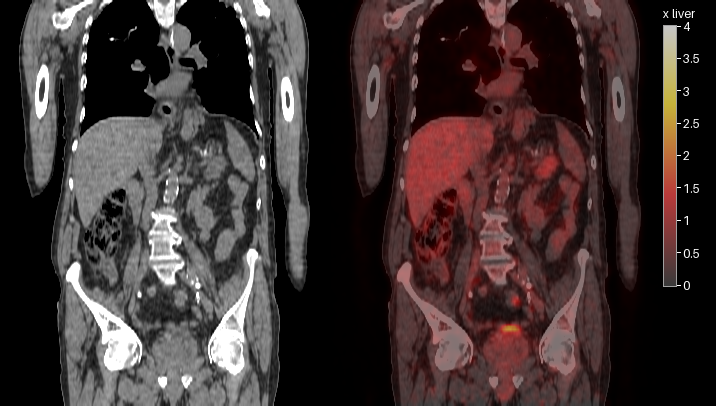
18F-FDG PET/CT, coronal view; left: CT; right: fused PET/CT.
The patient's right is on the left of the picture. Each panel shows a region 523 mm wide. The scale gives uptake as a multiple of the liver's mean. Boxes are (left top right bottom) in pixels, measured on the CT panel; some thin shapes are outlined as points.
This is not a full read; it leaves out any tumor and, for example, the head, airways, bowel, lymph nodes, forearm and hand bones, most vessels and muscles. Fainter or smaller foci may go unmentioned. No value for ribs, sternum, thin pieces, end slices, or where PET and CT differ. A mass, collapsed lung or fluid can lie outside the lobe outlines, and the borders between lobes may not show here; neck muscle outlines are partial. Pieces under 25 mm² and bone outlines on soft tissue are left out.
The plane lies in the middle of the trunk.
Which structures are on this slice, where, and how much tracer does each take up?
Anatomy and uptake:
- Left adrenal gland: (194 162 197 174) and (188 156 192 165)
- Urinary bladder: (153 328 195 364); peak uptake 2.5 times the liver's mean
- Liver: (74 116 163 227); mean uptake on this slice 1.1 times the whole liver's mean
- Left lower lobe: (194 72 256 130); mean uptake 0.2 times the liver's
- Right lower lobe: (81 72 153 133) and (141 50 168 83); mean uptake 0.2 times the liver's
- Right middle lobe: (87 59 136 83)
- Left upper lobe: (177 0 248 93); mean uptake 0.1 times the liver's
- Right upper lobe: (87 0 158 68); mean uptake 0.2 times the liver's
- Pancreas: (206 156 226 177); mean uptake 1.2 times the liver's
- Spleen: (224 122 255 180); mean uptake 0.6 times the liver's
- Stomach: (181 119 198 140); mean uptake 0.7 times the liver's
- Left atrium: (158 75 184 96); mean uptake 0.8 times the liver's
- Aorta: (172 25 190 52) and (164 169 178 202); mean uptake 0.6 times the liver's
- Left iliac artery: (188 265 199 286)
- Left iliac vein: (199 290 212 314) and (178 272 190 283); mean uptake 0.6 times the liver's
- Right iliac vein: outline 144,250 148,250 149,253 146,262 146,271 135,293 136,281 139,277 139,265 and (128 294 134 314)
- Inferior vena cava: (139 141 157 227) and (147 119 159 130)
- Portal and splenic vein: (201 150 212 165)
- Pulmonary artery: (189 50 206 65)
- Left gluteus medius: (254 262 269 355); mean uptake 0.2 times the liver's
- Right gluteus medius: (66 287 84 355); mean uptake 0.3 times the liver's
- Left gluteus minimus: (245 297 256 355); mean uptake 0.2 times the liver's
- Right gluteus minimus: (78 300 97 352); mean uptake 0.3 times the liver's
- Left iliopsoas: outline 185,237 209,262 209,268 216,287 221,287 222,284 225,284 238,269 246,269 248,272 248,277 239,299 225,314 220,314 210,290 202,283 196,272 192,271 190,259 184,246 and (227 381 239 399); mean uptake 0.3 times the liver's
- Right iliopsoas: outline 136,244 138,244 138,277 134,289 124,300 121,318 115,318 115,315 111,314 108,308 99,305 94,299 89,299 85,287 87,290 101,290 101,293 106,294 107,297 117,297 122,289 129,256 and (104 375 113 393); mean uptake 0.3 times the liver's
- Left ilium and acetabulum: outline 249,250 256,250 259,258 256,258 254,262 253,280 245,306 242,322 242,343 236,343 235,339 224,339 223,343 217,343 215,349 212,350 213,358 210,361 207,347 211,337 218,325 221,324 224,315 238,302 243,290 246,289 250,274 247,261; mean uptake 0.4 times the liver's
- Left pubic bone: (181 375 191 386)
- Right ilium and acetabulum: outline 73,262 77,262 79,265 77,283 85,296 89,300 93,300 94,303 99,303 103,309 107,309 111,315 114,315 115,319 120,319 138,337 141,344 141,358 139,361 129,343 119,343 118,339 115,339 114,343 103,343 103,334 92,309 79,296 71,281 67,280 66,275; mean uptake 0.4 times the liver's
- Right pubic bone: (158 378 166 386)
- Left femur: (211 337 243 377); mean uptake 0.3 times the liver's
- Right femur: (104 337 137 371); mean uptake 0.3 times the liver's
- Left humerus: (282 78 293 121); mean uptake 0.1 times the liver's
- Right humerus: (35 66 48 118); mean uptake 0.1 times the liver's
- Left scapula: (252 0 269 18); mean uptake 0.3 times the liver's
- Right scapula: (53 0 88 30); mean uptake 0.5 times the liver's
- Vertebrae (parts of five levels): (154 0 174 21) and (162 22 171 24) and (150 215 175 236) and (150 240 176 258) and (153 262 180 283); mean uptake 0.6 times the liver's
- Right ribs: (100 0 110 8) and (149 3 152 8) and (86 16 91 27) and (83 34 87 46) and (81 53 86 65) and (81 75 86 90) and (80 106 84 121) and (73 141 76 152) and (69 178 72 190)
- Left ribs: (177 0 186 5) and (234 3 240 11) and (240 19 245 27) and (246 34 250 46) and (249 56 252 68) and (250 87 253 102) and (255 122 261 136) and (260 156 264 168)
Increased uptake in or close to the urinary bladder lies at (172 325 185 330); peak uptake 2.4 times the liver's mean.